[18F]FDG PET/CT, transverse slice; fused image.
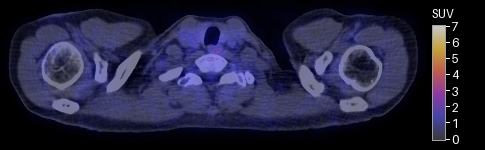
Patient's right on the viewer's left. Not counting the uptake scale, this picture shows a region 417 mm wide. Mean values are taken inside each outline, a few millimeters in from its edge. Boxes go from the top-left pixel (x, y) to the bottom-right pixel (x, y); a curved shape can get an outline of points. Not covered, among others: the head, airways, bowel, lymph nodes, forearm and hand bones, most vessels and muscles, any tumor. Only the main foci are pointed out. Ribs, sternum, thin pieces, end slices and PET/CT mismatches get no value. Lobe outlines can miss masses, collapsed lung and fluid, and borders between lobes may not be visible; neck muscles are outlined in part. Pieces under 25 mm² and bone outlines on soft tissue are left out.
Level of the thoracic inlet.
Left thyroid lobe at (219, 26) to (229, 42). Right thyroid lobe: (196, 25) to (207, 43). Left deep back muscles (217, 85) to (244, 110): SUVmean about 0.9. Right deep back muscles, (176, 86) to (207, 110), SUVmean about 0.8. The left clavicle is at (300, 66) to (325, 97), SUVmean about 0.4. Right clavicle outline (135, 53) (138, 53) (138, 57) (125, 80) (115, 90) (106, 92) (104, 85) (114, 76) (117, 68): SUVmean about 0.5. The left humerus is at (339, 45) to (381, 91), SUVmean about 0.4. The right humerus is at (42, 42) to (83, 90), SUVmean about 0.4. Left scapula, (341, 95) to (366, 110) and (316, 52) to (331, 73), SUVmean about 0.5. Right scapula (94, 54) to (106, 84) and (52, 98) to (78, 112): SUVmean about 0.7. Vertebrae (parts of two levels) (196, 54) to (227, 72) and (177, 73) to (201, 85) and (223, 73) to (244, 85) and (219, 77) to (233, 84): SUVmean about 1.5. Right rib at (160, 68) to (181, 79). Left rib at (245, 73) to (249, 81).